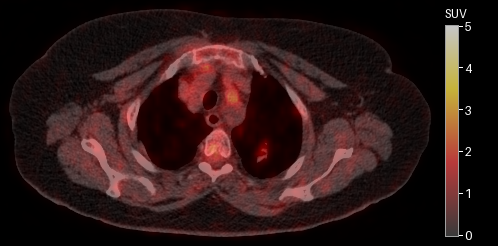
FDG PET/CT, axial slice; fused image.
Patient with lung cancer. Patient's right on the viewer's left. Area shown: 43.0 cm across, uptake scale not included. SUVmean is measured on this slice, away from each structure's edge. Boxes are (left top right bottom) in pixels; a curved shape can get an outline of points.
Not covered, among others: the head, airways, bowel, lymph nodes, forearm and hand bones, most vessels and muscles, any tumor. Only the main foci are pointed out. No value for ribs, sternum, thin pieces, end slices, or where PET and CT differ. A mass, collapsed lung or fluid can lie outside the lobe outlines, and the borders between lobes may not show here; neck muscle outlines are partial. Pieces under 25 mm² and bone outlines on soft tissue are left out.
The slice passes through the chest.
Left upper lobe (232 75 300 176): SUVmean about 0.3. The right upper lobe is at (138 80 209 168), SUVmean about 0.3. The aorta is at (227 106 243 122). Left deep back muscles (218 174 244 194): SUVmean about 0.5. The right deep back muscles are at (181 172 209 191), SUVmean about 0.8. The left scapula is at outline 340,148 351,148 350,156 337,161 327,174 312,185 310,199 292,195 281,197 286,188 303,186 322,175, SUVmean about 0.9. The right scapula is at outline 83,137 91,137 101,145 111,167 129,178 135,172 146,178 152,191 136,179 134,182 122,180 119,195 110,195 107,192 109,180 98,159 81,146, SUVmean about 1.0. Sternum at (194 45 242 65). The vertebra is at (204 131 229 157) and (199 163 232 181), SUVmean about 1.6. Right ribs: outline 192,50 196,55 193,61 191,59 183,61 171,77 159,82 162,74 170,65 and (127 100 138 130) and (133 151 155 171). Left ribs at (239 53 263 74) and (287 88 306 119) and (282 157 303 179).